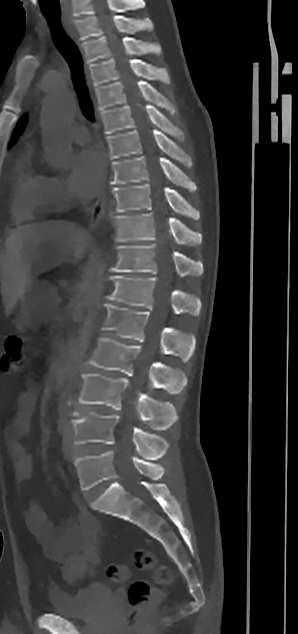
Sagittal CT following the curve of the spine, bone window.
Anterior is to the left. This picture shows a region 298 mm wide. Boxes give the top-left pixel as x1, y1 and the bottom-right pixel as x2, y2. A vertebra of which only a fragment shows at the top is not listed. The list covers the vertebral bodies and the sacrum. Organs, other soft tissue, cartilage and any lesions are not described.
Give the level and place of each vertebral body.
T1 at x1=73 y1=0 x2=92 y2=11 (only partly shown). T2 at x1=76 y1=14 x2=102 y2=35. T3 at x1=84 y1=36 x2=108 y2=59. The T4 vertebra is at x1=92 y1=60 x2=117 y2=82. The T5 vertebra is at x1=96 y1=82 x2=125 y2=106. The T6 vertebra is at x1=103 y1=106 x2=133 y2=129. T7: x1=108 y1=132 x2=140 y2=155. T8: x1=114 y1=156 x2=148 y2=181. T9 at x1=114 y1=184 x2=150 y2=209. T10: x1=117 y1=213 x2=153 y2=239. T11 at x1=118 y1=244 x2=155 y2=269. T12: x1=112 y1=276 x2=153 y2=305. The L1 vertebra is at x1=106 y1=306 x2=148 y2=338. L2: x1=92 y1=336 x2=139 y2=371. The L3 vertebra is at x1=81 y1=372 x2=127 y2=406. L4 at x1=74 y1=412 x2=117 y2=443. The L5 vertebra is at x1=75 y1=450 x2=114 y2=487. The sacrum and coccyx are at x1=90 y1=480 x2=205 y2=619.